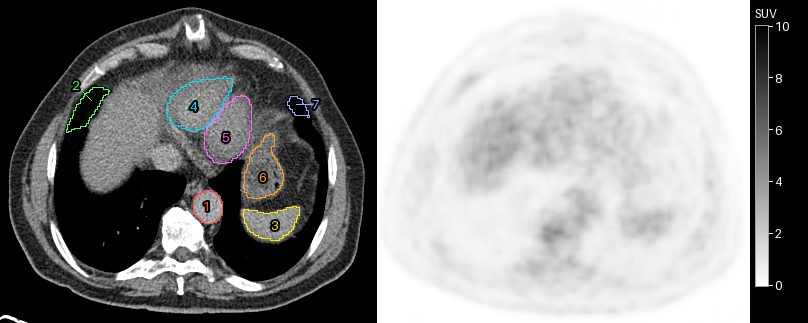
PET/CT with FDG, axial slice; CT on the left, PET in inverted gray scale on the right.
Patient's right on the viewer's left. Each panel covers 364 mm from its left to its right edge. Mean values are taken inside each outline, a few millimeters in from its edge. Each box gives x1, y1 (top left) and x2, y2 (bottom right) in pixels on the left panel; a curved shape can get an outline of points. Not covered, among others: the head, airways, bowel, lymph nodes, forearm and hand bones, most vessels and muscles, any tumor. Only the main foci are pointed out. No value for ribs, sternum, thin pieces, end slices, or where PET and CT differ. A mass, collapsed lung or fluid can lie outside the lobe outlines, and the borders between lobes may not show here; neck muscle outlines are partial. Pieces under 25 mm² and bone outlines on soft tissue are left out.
Level of the lung bases and upper abdomen.
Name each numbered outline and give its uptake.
1: aorta, mean SUV 2.5
2: middle lobe of the right lung
3: spleen, mean SUV 2.4
4: right ventricle, mean SUV 2.3
5: heart muscle, mean SUV 1.9
6: stomach with its contents, mean SUV 1.5
7: upper lobe of the left lung
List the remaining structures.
Liver: x1=81 y1=76 x2=165 y2=189 and x1=193 y1=67 x2=203 y2=75; mean SUV 2.7
Lower lobe of the left lung: outline 295,116 309,118 322,143 326,166 322,215 311,242 293,265 268,279 247,279 215,248 213,239 223,223 224,201 210,181 222,175 233,163 242,164 239,217 246,234 258,243 272,246 296,238 314,212 321,167 314,146 295,129; mean SUV 0.7
Lower lobe of the right lung: x1=55 y1=127 x2=183 y2=271; mean SUV 0.6
Right atrium: x1=170 y1=130 x2=177 y2=135
IVC: x1=149 y1=144 x2=180 y2=171; mean SUV 2.5
Left paraspinal muscles: x1=186 y1=276 x2=228 y2=295; mean SUV 1.0
Right paraspinal muscles: x1=133 y1=273 x2=174 y2=292; mean SUV 1.3
Vertebrae (parts of three levels): x1=172 y1=209 x2=189 y2=215 and x1=163 y1=210 x2=203 y2=252 and x1=144 y1=256 x2=214 y2=280 and x1=177 y1=276 x2=183 y2=294; mean SUV 2.8
Right ribs: x1=81 y1=67 x2=103 y2=86 and x1=47 y1=146 x2=55 y2=180 and outline 52,224 59,232 75,265 88,277 73,268 61,254 53,238 and x1=118 y1=261 x2=149 y2=279
Left ribs: x1=329 y1=149 x2=336 y2=185 and x1=307 y1=221 x2=325 y2=257 and x1=226 y1=276 x2=260 y2=289